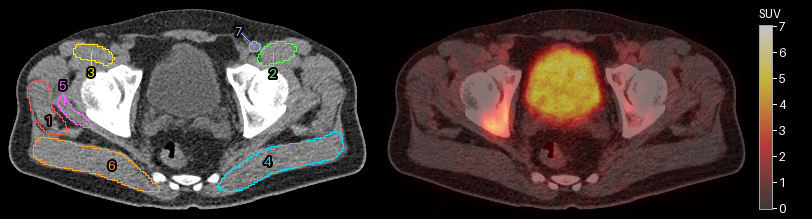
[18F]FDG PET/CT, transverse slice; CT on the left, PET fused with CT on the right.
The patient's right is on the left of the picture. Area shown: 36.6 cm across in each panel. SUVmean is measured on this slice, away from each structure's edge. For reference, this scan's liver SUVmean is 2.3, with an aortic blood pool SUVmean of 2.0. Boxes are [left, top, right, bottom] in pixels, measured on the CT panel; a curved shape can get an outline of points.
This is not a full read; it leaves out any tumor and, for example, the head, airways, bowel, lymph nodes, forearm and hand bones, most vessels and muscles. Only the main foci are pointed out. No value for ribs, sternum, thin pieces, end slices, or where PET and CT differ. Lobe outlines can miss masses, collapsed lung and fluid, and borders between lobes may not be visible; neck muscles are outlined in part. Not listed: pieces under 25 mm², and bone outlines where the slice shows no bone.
The slice passes through the pelvis.
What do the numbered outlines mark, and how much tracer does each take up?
1: right gluteus medius, mean SUV 0.5
2: left iliopsoas muscle, mean SUV 0.6
3: right iliopsoas muscle, mean SUV 0.7
4: left gluteus maximus, mean SUV 0.4
5: right gluteus minimus, mean SUV 0.5
6: right gluteus maximus, mean SUV 0.5
7: left external iliac or femoral artery
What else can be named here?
Bladder: [147, 44, 219, 116]; SUV up to 5.8 here
Right external iliac or femoral artery: [110, 44, 119, 53]
Left external iliac or femoral vein: [240, 49, 249, 60]
Right external iliac or femoral vein: [118, 49, 129, 62]
Left gluteus medius: [297, 86, 337, 136]; mean SUV 0.6
Left gluteus minimus: outline 307,72 313,75 311,99 294,122 284,124 287,115 294,110 300,99; mean SUV 0.7
Left iliac bone and acetabulum: [227, 65, 284, 138]; mean SUV 1.3
Right iliac bone and acetabulum: [87, 65, 141, 136]; mean SUV 2.1
Sacrum: [170, 176, 201, 190] and [153, 172, 164, 181] and [208, 174, 218, 182]
Left femur: [248, 69, 288, 111]; mean SUV 0.5
Right femur: [80, 71, 121, 113]; mean SUV 0.5